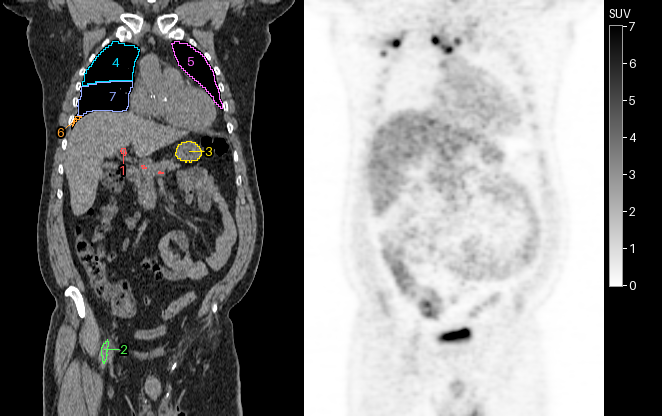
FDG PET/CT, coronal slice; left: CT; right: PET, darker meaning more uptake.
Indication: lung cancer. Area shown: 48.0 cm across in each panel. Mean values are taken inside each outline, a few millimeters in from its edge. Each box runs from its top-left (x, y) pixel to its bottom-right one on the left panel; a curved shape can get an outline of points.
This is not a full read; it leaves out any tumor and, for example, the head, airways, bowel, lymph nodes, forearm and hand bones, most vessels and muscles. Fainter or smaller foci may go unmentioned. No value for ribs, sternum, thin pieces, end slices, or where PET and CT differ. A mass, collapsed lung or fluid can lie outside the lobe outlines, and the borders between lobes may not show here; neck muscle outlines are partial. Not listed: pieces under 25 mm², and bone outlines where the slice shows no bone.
The plane lies in the middle of the trunk.
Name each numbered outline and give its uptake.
1: portal and splenic vein
2: right external iliac or femoral artery
3: stomach, SUVmean 2.1
4: right upper lobe, SUVmean 0.5
5: left upper lobe, SUVmean 0.4
6: right lower lobe
7: right middle lobe, SUVmean 0.5
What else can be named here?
Urinary bladder: (135, 326) to (165, 338); peak above SUV 7, the top of the scale
Gallbladder: (102, 163) to (116, 168)
Liver: (64, 111) to (185, 214); SUVmean 2.5
Pancreas: (135, 159) to (179, 207); SUVmean 1.9
Myocardium: (163, 86) to (216, 130); SUVmean 1.5
Right atrium: (129, 81) to (157, 117); SUVmean 1.6
Left ventricle: (176, 92) to (210, 125) and (166, 96) to (170, 102); SUVmean 1.7
Right ventricle: (156, 103) to (165, 119)
Aorta: (140, 54) to (163, 95); SUVmean 1.8
Right external iliac or femoral vein: (109, 350) to (111, 359)
Junction of the right ventricular outflow tract and the main pulmonary artery: (163, 67) to (183, 91); SUVmean 1.5
Right gluteus minimus: (71, 304) to (75, 319)
Right iliopsoas: (82, 307) to (99, 355); SUVmean 0.7
Left ilium: (213, 305) to (215, 310)
Right ilium: (65, 287) to (83, 316); SUVmean 1.6
Left clavicle: (158, 13) to (176, 33); SUVmean 1.6
Right clavicle: (120, 13) to (141, 33); SUVmean 1.5
Right ribs: (117, 26) to (125, 42) and (102, 39) to (108, 46) and (89, 54) to (94, 61) and (80, 69) to (85, 76) and (76, 82) to (80, 89) and (73, 97) to (77, 106) and (68, 116) to (73, 125) and (62, 141) to (66, 149) and (59, 165) to (62, 173) and (57, 189) to (61, 198)
Left ribs: (189, 39) to (195, 46) and (204, 52) to (210, 59) and (214, 67) to (219, 74) and (218, 82) to (223, 91) and (223, 101) to (226, 110) and (227, 124) to (231, 132) and (234, 152) to (237, 162) and (236, 176) to (240, 185)
A focus of increased uptake lies in the chest, right of the midline, next to the right upper lobe, at (126, 36) to (148, 53); peak above SUV 7, the top of the scale. A focus of increased uptake lies in the chest, right of the midline, at (84, 39) to (96, 48); peak above SUV 7, the top of the scale. A focus of increased uptake lies in the chest, near the midline, at (150, 39) to (155, 44); peak SUV 4.9 in this picture. A focus of increased uptake lies in the chest, right of the midline, at (77, 52) to (80, 55); peak SUV 4.3 in this picture.